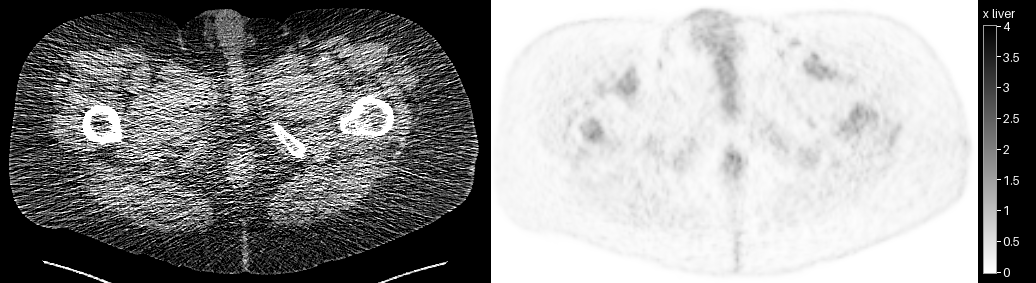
[18F]FDG PET/CT, transverse slice; CT on the left, PET in inverted gray scale on the right.
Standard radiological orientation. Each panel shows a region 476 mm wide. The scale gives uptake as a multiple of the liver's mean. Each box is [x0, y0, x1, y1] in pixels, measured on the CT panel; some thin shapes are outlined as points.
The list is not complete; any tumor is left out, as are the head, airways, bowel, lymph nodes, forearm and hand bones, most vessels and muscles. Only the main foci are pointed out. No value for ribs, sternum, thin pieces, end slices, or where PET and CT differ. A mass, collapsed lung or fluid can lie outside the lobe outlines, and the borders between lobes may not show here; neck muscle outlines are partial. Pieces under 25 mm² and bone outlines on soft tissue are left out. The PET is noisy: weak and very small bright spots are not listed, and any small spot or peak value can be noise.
Pelvic level.
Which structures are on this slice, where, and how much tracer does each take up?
Left gluteus maximus [271, 153, 396, 226]: mean uptake 0.3 times the liver's. Right gluteus maximus [86, 163, 210, 228]: mean uptake 0.3 times the liver's. Left inferior pubic (ischiopubic) ramus and ischium, outline 271,118 307,148 301,159 290,154 279,142 270,124, mean uptake 0.6 times the liver's. The right ischium is at [192, 141, 203, 155]. The left femur is at [340, 96, 393, 137], mean uptake 0.8 times the liver's. The right femur is at [82, 104, 123, 144], mean uptake 0.7 times the liver's.